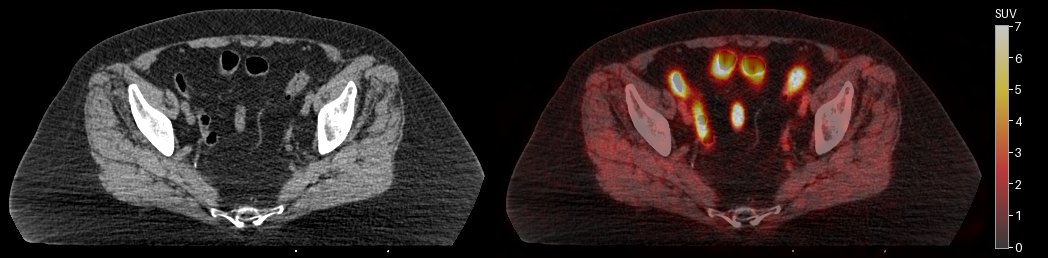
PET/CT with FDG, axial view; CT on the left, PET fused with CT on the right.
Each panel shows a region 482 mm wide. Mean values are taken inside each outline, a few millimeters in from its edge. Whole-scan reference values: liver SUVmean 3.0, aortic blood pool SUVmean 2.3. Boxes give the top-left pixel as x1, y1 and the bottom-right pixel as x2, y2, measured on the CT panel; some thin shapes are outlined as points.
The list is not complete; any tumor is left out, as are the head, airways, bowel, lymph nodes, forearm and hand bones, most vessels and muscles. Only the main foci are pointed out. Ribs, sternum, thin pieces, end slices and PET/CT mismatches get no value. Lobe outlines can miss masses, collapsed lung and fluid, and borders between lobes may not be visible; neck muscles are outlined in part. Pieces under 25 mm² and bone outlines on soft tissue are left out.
Pelvis.
On this slice:
- Left external iliac artery: x1=305 y1=90 x2=314 y2=101
- Right external iliac artery: x1=181 y1=101 x2=189 y2=110
- Left external iliac vein: x1=301 y1=101 x2=309 y2=115
- Right external iliac vein: x1=185 y1=110 x2=194 y2=124
- Left gluteus maximus: x1=292 y1=147 x2=392 y2=214; SUVmean about 1.1
- Right gluteus maximus: outline 98,158 129,165 156,181 177,188 203,208 206,218 198,220 171,207 131,201 115,194 102,180; SUVmean about 1.0
- Left gluteus medius: outline 387,82 394,85 392,106 397,115 397,129 391,146 371,157 339,164 342,151 357,142 372,126; SUVmean about 1.1
- Right gluteus medius: outline 96,90 106,99 110,114 124,137 149,153 163,168 161,174 134,161 104,157 93,147 87,129 87,102 91,91; SUVmean about 1.3
- Left gluteus minimus: outline 367,82 377,85 377,98 368,123 349,143 364,101; SUVmean about 0.9
- Right gluteus minimus: outline 111,85 118,85 123,91 130,117 147,139 147,146 131,137 122,124 110,98; SUVmean about 0.9
- Left iliopsoas: outline 356,59 366,64 360,75 347,81 332,100 316,107 313,104 316,90; SUVmean about 1.0
- Right iliopsoas: outline 125,70 171,93 177,102 174,114 164,115 156,109 139,88 124,77; SUVmean about 0.8
- Left ilium: x1=318 y1=81 x2=355 y2=154; SUVmean about 0.9
- Right ilium: x1=128 y1=84 x2=174 y2=155; SUVmean about 0.9
- Sacrum: x1=212 y1=205 x2=283 y2=226; SUVmean about 0.6
There is also increased uptake at x1=215 y1=55 x2=234 y2=77, x1=172 y1=72 x2=189 y2=95, x1=197 y1=104 x2=210 y2=137, x1=292 y1=68 x2=307 y2=90, x1=235 y1=103 x2=246 y2=125 and x1=245 y1=60 x2=266 y2=80 (brightest of these: peak over SUV 7, where the scale ends), outside the named organs.